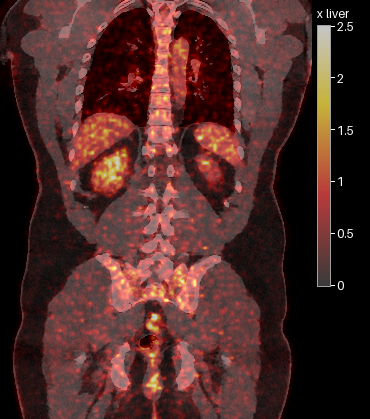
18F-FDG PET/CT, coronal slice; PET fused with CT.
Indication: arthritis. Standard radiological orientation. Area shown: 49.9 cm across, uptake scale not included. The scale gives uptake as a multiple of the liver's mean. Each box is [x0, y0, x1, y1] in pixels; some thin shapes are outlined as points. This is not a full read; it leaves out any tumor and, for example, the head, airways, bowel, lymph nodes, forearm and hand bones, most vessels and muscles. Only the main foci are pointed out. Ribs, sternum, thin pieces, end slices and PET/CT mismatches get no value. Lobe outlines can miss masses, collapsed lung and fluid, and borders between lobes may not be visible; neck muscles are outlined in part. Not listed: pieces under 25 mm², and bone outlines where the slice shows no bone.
The plane lies in the back part of the trunk.
Structures:
Left kidney: [196, 154, 219, 178]; mean uptake 1.3 times the liver's
Right kidney: [91, 151, 126, 188]; mean uptake 1.6 times the liver's
Liver: [76, 113, 132, 167]; mean uptake on this slice 1.0 times the whole liver's mean
Left lower lobe: [182, 56, 233, 129]; mean uptake 0.3 times the liver's
Right lower lobe: [81, 53, 153, 125]; mean uptake 0.3 times the liver's
Right middle lobe: [90, 65, 115, 73]
Left upper lobe: [174, 10, 231, 77]; mean uptake 0.3 times the liver's
Right upper lobe: [93, 8, 153, 65]; mean uptake 0.3 times the liver's
Spleen: [194, 123, 235, 163]; mean uptake 1.1 times the liver's
Aorta: [171, 39, 188, 104]; mean uptake 0.9 times the liver's
Left deep back muscles: [173, 223, 189, 248]
Right deep back muscles: [124, 226, 146, 262]
Left gluteus maximus: [214, 301, 257, 418]; mean uptake 0.3 times the liver's
Right gluteus maximus: [47, 293, 89, 418]; mean uptake 0.3 times the liver's
Left gluteus medius: [200, 263, 242, 349]; mean uptake 0.3 times the liver's
Right gluteus medius: [59, 259, 109, 344]; mean uptake 0.3 times the liver's
Left ilium: outline 211,254 219,255 220,260 207,268 201,276 198,281 195,308 185,312 180,308 180,301 182,300 191,265 207,258; mean uptake 0.8 times the liver's
Left hip bone: [177, 340, 193, 388]; mean uptake 0.5 times the liver's
Right ilium: outline 104,253 116,261 121,274 125,278 125,298 129,304 126,309 116,309 112,303 112,276 105,265 95,257 96,254; mean uptake 0.8 times the liver's
Right hip bone: [110, 343, 128, 388]; mean uptake 0.5 times the liver's
Sacrum: [124, 263, 187, 305]; mean uptake 0.9 times the liver's
Left femur: [222, 355, 229, 363]
Right femur: [77, 354, 84, 363]
Left scapula: outline 241,0 251,0 251,3 249,4 254,13 254,22 258,28 263,29 263,43 258,42 257,34 255,33 255,24 253,23 249,6
Right scapula: outline 77,0 88,0 76,10 67,35 64,38 61,38 58,33 62,26 67,25 72,19 77,7; mean uptake 0.3 times the liver's
Vertebrae (parts of 16 levels): [147, 0, 185, 8] and [152, 6, 174, 24] and [154, 26, 170, 38] and [157, 40, 170, 50] and [157, 51, 167, 63] and [152, 64, 167, 77] and [151, 78, 169, 90] and [149, 93, 170, 107] and [147, 109, 171, 123] and [147, 125, 171, 140] and [166, 144, 172, 155] and [147, 145, 153, 155] and [147, 164, 153, 174] and [168, 164, 174, 174] and [141, 183, 157, 200] and [163, 183, 177, 203] and outline 149,203 151,203 152,216 157,213 163,213 164,216 167,216 169,204 177,211 186,209 188,215 175,215 174,217 170,215 167,234 161,230 160,222 156,224 153,232 147,232 147,223 151,216 148,213 145,214 144,210 and [152, 205, 154, 208] and [131, 211, 139, 214] and [143, 224, 146, 232] and [169, 226, 173, 234] and [143, 234, 171, 253] and [141, 246, 143, 249] and [171, 246, 174, 253] and [142, 251, 169, 265]; mean uptake 0.9 times the liver's
Right ribs: [115, 0, 135, 12] and [147, 10, 152, 15] and [97, 23, 106, 32] and [87, 40, 95, 47] and [82, 53, 89, 62] and [79, 68, 85, 78] and [76, 85, 82, 94] and [75, 100, 81, 113] and [72, 123, 76, 135] and [142, 146, 145, 154] and [69, 149, 73, 160] and [70, 180, 75, 189]
Left ribs: [188, 0, 211, 12] and [174, 11, 179, 18] and [218, 19, 227, 29] and [228, 35, 234, 44] and [230, 49, 237, 58] and [233, 65, 239, 74] and [233, 81, 239, 92] and [235, 99, 239, 110] and [235, 120, 239, 132] and [172, 144, 176, 153] and [237, 146, 243, 159] and [235, 181, 240, 192] and [224, 201, 228, 207]
On PET there is increased uptake at [203, 161, 207, 163], in or next to the left kidney (peak uptake 2.4 times the liver's mean). On PET there is increased uptake at [107, 160, 110, 165], [110, 175, 115, 179] and [113, 156, 118, 169], in or next to the right kidney (highest among them: peak over 2.5 x liver, where the scale ends).
There is increased uptake outside the named organs at [151, 314, 156, 319], [148, 324, 151, 328] and [147, 384, 155, 385] (brightest of these: peak over 2.5 x liver, where the scale ends).